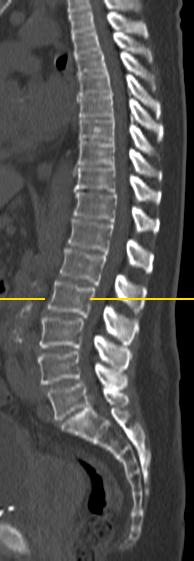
Sagittal CT along the spine; the yellow line, broken over the vertebra, marks the level of the next picture.
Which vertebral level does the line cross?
The line crosses the L2 vertebral body.
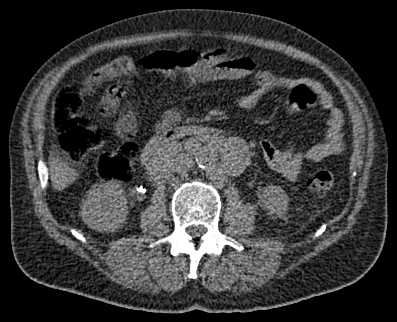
Transverse CT slice, soft-tissue window.
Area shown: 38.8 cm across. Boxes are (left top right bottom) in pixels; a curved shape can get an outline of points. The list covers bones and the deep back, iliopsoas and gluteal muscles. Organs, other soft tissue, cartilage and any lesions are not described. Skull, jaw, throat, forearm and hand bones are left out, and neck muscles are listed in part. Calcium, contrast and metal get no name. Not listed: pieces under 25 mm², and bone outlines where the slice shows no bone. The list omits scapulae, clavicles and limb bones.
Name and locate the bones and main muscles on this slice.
Structures:
- Part of L1: outline 206,241 211,246 211,251 209,253 204,251 199,255 194,277 189,277 190,255 181,251 184,244 191,244 192,251 199,252 201,244
- L2 vertebra: (150 181 243 254)
- Left 11th rib: (316 226 324 235)
- Right 10th rib: (39 161 47 186)
- Right 11th rib: (71 229 84 240)
- Left deep back muscles: (202 249 275 289)
- Right deep back muscles: (112 250 187 289)
- Left psoas: (225 189 253 234)
- Right psoas: (140 192 167 234)